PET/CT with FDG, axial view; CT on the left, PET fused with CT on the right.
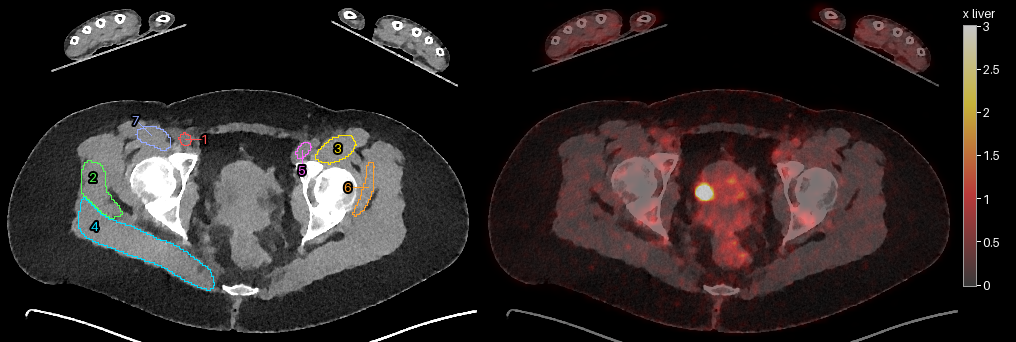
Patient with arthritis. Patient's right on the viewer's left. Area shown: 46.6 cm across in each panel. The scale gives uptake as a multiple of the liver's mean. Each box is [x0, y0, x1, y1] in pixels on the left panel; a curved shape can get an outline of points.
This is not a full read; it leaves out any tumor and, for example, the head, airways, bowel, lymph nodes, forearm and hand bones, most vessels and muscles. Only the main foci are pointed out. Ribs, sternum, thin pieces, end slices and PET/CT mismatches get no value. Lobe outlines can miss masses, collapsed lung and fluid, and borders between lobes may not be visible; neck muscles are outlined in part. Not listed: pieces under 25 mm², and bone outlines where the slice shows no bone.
The slice passes through the pelvis.
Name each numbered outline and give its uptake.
1: right external iliac or femoral vein
2: right gluteus medius, mean uptake 0.2 times the liver's
3: left iliopsoas, mean uptake 0.3 times the liver's
4: right gluteus maximus, mean uptake 0.2 times the liver's
5: left external iliac or femoral vein
6: left gluteus minimus, mean uptake 0.1 times the liver's
7: right iliopsoas, mean uptake 0.2 times the liver's
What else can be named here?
Left external iliac or femoral artery: [311, 137, 319, 147]
Right femoral artery: [171, 129, 179, 138]
Left gluteus maximus: outline 398,206 402,231 393,247 380,255 329,271 296,290 287,293 271,291 272,282 286,266 309,251 344,240 354,232 380,222; mean uptake 0.2 times the liver's
Left gluteus medius: [355, 163, 399, 230]; mean uptake 0.2 times the liver's
Right gluteus minimus: [112, 180, 139, 210]
Left hip bone around the acetabulum: [296, 161, 344, 246]; mean uptake 0.5 times the liver's
Right hip bone around the acetabulum: outline 173,153 197,154 178,201 178,221 185,236 170,230 146,209 147,202 162,199 172,187 175,173 167,159; mean uptake 0.5 times the liver's
Coccyx or lowest sacrum: [227, 285, 255, 295]
Left femur: [315, 167, 357, 210]; mean uptake 0.1 times the liver's
Right femur: [130, 156, 175, 203]; mean uptake 0.2 times the liver's
There is also increased uptake at [214, 184, 232, 200] (peak above 3 times the liver's mean, the top of the scale).